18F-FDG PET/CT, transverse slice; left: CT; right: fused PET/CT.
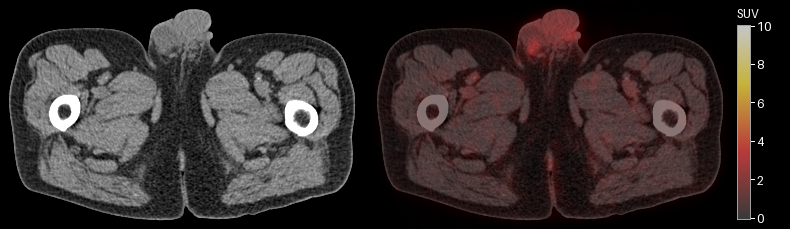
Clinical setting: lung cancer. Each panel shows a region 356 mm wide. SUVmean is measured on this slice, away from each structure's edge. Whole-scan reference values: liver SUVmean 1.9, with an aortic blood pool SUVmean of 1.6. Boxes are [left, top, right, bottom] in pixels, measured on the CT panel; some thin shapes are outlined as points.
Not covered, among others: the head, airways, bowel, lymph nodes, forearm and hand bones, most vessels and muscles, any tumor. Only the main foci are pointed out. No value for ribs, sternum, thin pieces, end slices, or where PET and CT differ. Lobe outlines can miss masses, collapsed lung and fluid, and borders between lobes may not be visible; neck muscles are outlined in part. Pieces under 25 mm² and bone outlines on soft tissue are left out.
Level of the upper thighs, below the pelvic bones.
Left gluteus maximus [228, 146, 324, 201]: SUVmean 0.7. The right gluteus maximus is at [43, 146, 141, 202], SUVmean 0.6. The left femur is at [285, 100, 317, 135], SUVmean 0.7. Right femur, [49, 94, 79, 130], SUVmean 0.6.